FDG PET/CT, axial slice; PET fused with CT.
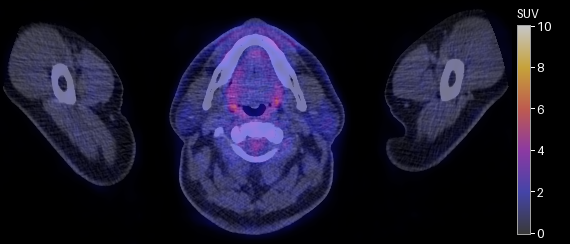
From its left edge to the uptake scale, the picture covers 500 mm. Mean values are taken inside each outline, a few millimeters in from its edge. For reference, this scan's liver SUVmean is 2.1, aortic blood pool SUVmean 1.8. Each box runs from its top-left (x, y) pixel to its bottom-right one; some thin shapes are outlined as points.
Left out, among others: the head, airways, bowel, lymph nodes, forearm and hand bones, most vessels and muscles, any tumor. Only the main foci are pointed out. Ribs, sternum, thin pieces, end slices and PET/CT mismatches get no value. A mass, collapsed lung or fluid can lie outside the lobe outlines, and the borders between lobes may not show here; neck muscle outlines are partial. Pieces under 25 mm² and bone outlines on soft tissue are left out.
Level of the upper cervical spine.
Outlined structures:
- Left humerus: (440, 58) to (463, 101); SUVmean about 0.7
- Right humerus: (51, 63) to (75, 104); SUVmean about 0.8
- Cervical vertebrae (parts of two levels): (243, 123) to (271, 138) and (215, 127) to (222, 136) and (231, 127) to (240, 142) and (275, 129) to (282, 142) and (234, 146) to (274, 162)
Focal uptake at the level of the upper neck, left of the midline, in front of the spine, at (262, 83) to (282, 118): peak SUV 5.2 in this picture. There is a focus of increased uptake at the level of the upper neck, right of the midline, in front of the spine (peak SUV 5.0 in this picture), at (226, 67) to (246, 118). Focal uptake at the level of the upper neck, over 4 cm in front of the spine, near the midline, at (251, 50) to (266, 58): peak SUV 3.5 in this picture. A focus of increased uptake lies at the level of the upper neck, over 4 cm in front of the spine, at (268, 39) to (279, 48); peak SUV 3.3 in this picture.